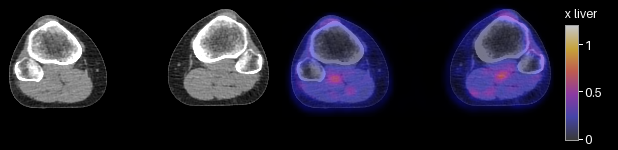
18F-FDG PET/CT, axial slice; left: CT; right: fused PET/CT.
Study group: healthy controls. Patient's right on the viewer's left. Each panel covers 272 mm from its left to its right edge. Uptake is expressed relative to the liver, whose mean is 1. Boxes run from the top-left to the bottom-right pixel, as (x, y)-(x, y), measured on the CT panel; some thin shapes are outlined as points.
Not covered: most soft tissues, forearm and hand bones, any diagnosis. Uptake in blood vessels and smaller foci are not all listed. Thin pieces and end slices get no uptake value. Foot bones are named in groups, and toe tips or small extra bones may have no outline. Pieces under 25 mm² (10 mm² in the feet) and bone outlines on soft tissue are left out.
Level of the knees.
| Structure | Location | Uptake |
|---|---|---|
| left fibula | (236, 50)-(261, 73) | mean uptake 0.1 times the liver's |
| right fibula | (15, 58)-(42, 81) | mean uptake 0.1 times the liver's |
| left tibia | (192, 15)-(247, 63) | mean uptake 0.1 times the liver's |
| right tibia | (27, 21)-(81, 65) | mean uptake 0.1 times the liver's |